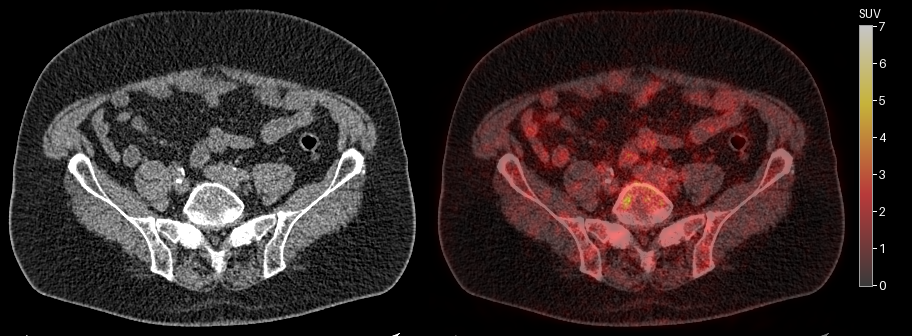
18F-FDG PET/CT, axial slice; left: CT; right: fused PET/CT.
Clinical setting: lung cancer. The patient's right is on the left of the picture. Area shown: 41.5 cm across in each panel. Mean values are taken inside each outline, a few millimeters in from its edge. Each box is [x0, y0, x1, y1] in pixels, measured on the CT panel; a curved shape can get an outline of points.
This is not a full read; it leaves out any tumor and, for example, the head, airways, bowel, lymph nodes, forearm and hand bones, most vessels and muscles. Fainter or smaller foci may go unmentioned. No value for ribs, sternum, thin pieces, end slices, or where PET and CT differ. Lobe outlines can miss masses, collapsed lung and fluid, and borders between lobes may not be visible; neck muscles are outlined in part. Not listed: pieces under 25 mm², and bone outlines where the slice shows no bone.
Pelvis.
The left iliac artery is at [225, 165, 250, 180]. The right iliac artery is at [173, 165, 184, 181]. The left iliac vein is at [204, 165, 243, 191], SUVmean 1.8. The right iliac vein is at [174, 179, 189, 194]. Left deep back muscles [227, 252, 258, 286]: SUVmean 0.9. Right deep back muscles, [176, 252, 213, 289], SUVmean 0.8. Right gluteus maximus: [134, 272, 144, 277]. Left gluteus medius, [288, 176, 361, 254], SUVmean 0.8. The right gluteus medius is at outline 67,182 78,185 130,225 146,242 146,257 137,257 115,241 88,229 73,212 65,186, SUVmean 0.7. Left psoas [251, 164, 292, 198]: SUVmean 0.8. Left iliacus outline 334,159 336,166 332,180 323,191 300,206 282,207 299,188 320,178: SUVmean 0.7. The right iliopsoas is at [96, 162, 170, 214], SUVmean 0.9. The left ilium is at outline 348,148 355,148 363,156 363,171 317,201 293,222 283,247 284,268 264,278 265,245 274,235 279,218 277,213 296,212 320,195 333,180 342,153, SUVmean 1.7. Right ilium outline 79,152 89,158 99,186 116,204 136,218 153,218 156,234 172,258 172,280 151,271 151,252 139,228 115,207 87,191 70,171 70,159: SUVmean 1.6. The sacrum is at outline 157,219 198,222 204,244 217,253 226,249 221,269 217,271 213,266 203,243 190,244 179,240 174,243 163,232 157,231 and [228, 213, 276, 244], SUVmean 1.9. The vertebra is at [184, 184, 243, 223] and [234, 241, 247, 246] and [184, 242, 196, 248], SUVmean 2.5.